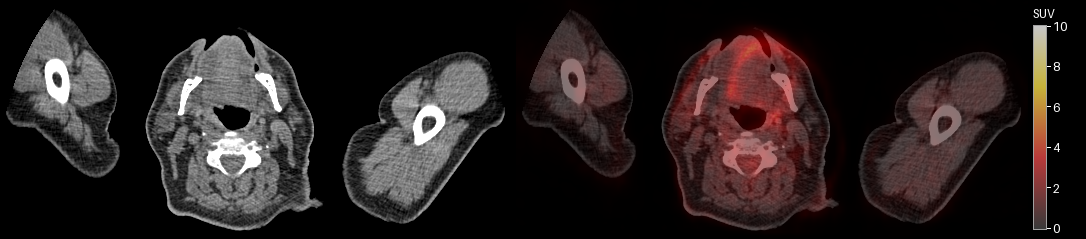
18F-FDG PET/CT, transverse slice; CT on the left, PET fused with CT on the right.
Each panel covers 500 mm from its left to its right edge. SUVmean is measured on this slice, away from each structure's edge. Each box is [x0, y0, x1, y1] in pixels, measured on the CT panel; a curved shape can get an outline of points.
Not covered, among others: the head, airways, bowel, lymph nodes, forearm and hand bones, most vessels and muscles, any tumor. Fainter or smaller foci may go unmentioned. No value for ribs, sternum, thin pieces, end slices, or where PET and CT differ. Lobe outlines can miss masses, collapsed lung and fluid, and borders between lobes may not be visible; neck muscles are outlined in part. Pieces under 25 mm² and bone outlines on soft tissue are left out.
Level of the upper cervical spine.
Outlined structures:
Left humerus: [414, 103, 445, 144]; SUVmean 0.7
Right humerus: [45, 57, 68, 103]; SUVmean 0.8
Cervical vertebrae (parts of two levels): [226, 132, 234, 136] and [207, 138, 260, 174]; SUVmean 1.8
An area of increased uptake lies at the level of the upper neck, over 4 cm in front of the spine, near the midline, covering [211, 38, 274, 99]; peak SUV 4.5 in this picture. There is a focus of increased uptake at the level of the upper neck, left of the midline, in front of the spine (peak SUV 3.9 in this picture), at [250, 108, 266, 125]. A focus of increased uptake lies at the level of the upper neck, over 4 cm in front of the spine, left of the midline, at [268, 82, 276, 93]; peak SUV 2.7 in this picture. Focal uptake at the level of the upper neck, left of the midline, in front of the spine, at [267, 95, 272, 100]: peak SUV 2.7 in this picture. Focal uptake at the level of the upper neck, left of the midline, in front of the spine, at [242, 101, 247, 105]: peak SUV 2.7 in this picture.